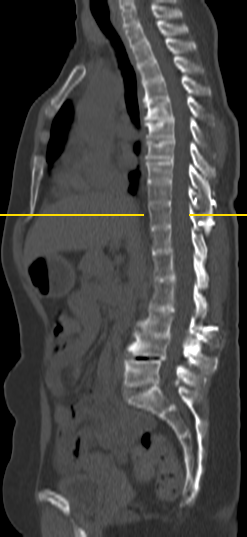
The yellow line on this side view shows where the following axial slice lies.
The line crosses the T11 vertebral body.
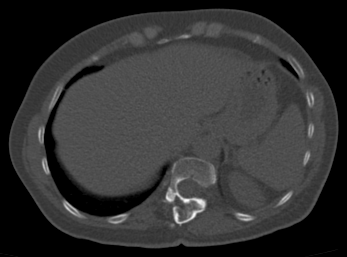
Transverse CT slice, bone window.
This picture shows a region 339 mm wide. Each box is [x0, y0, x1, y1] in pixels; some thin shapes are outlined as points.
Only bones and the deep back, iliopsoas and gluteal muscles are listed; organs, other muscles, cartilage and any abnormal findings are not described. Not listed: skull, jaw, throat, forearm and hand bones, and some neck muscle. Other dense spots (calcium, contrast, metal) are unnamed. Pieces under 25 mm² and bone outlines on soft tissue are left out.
Structures:
- Part of T10: [173, 206, 179, 218]
- T11 vertebra: [167, 157, 215, 213]
- Left 6th rib: [287, 55, 303, 76]
- Left 7th rib: [307, 91, 314, 106]
- Left 8th rib: [308, 123, 314, 136]
- Left 9th rib: [304, 151, 309, 165]
- Left 10th rib: [278, 191, 292, 205]
- Left 11th rib: [234, 212, 255, 220]
- Right 6th rib: [50, 84, 61, 108]
- Right 7th rib: [39, 126, 43, 142]
- Right 8th rib: [42, 157, 49, 173]
- Right 9th rib: [62, 200, 83, 216]
- Right 10th rib: [107, 214, 126, 222]
- Left deep back muscles: [193, 211, 235, 233]
- Right deep back muscles: [133, 204, 167, 227]